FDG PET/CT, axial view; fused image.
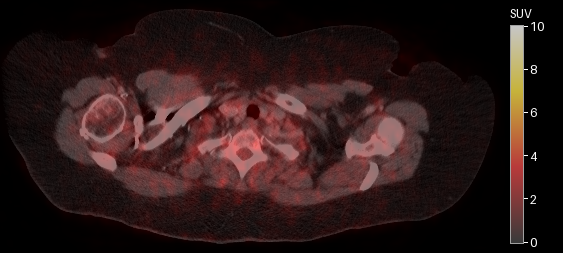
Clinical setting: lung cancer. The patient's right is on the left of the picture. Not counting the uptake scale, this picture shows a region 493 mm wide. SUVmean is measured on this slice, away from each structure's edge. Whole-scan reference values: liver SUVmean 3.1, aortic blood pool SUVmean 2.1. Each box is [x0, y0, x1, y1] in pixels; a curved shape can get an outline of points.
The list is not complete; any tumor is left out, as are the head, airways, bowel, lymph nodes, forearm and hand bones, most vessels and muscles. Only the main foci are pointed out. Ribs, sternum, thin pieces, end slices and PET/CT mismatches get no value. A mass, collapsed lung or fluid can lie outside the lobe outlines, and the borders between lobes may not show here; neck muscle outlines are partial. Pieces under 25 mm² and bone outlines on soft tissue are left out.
Level of the thoracic inlet.
Left lobe of the thyroid: [249, 101, 268, 117]. The right lobe of the thyroid is at [226, 101, 248, 118]. The left paraspinal muscles are at [248, 165, 274, 188], mean SUV 1.6. Right paraspinal muscles [208, 162, 236, 185]: mean SUV 1.6. Left clavicle [275, 93, 305, 114]: mean SUV 1.1. Right clavicle outline 207,96 209,102 186,121 175,125 171,135 157,147 134,149 169,126 188,103: mean SUV 1.2. The left humerus is at [374, 116, 403, 147], mean SUV 1.2. Right humerus, [80, 94, 125, 143], mean SUV 1.4. The left scapula is at outline 374,134 395,149 375,158 377,176 367,188 361,189 369,163 361,156 349,157 346,145 350,139 364,143, mean SUV 1.4. Right scapula, outline 138,117 145,125 142,133 144,140 135,146 131,138 123,143 118,142 116,138 121,134 127,138 133,136 135,120 and [92, 152, 115, 170], mean SUV 1.7. Vertebra, outline 240,131 253,132 260,151 270,157 255,162 243,176 230,158 211,156 214,149 227,148, mean SUV 2.5. The right rib is at [198, 139, 225, 153]. The left rib is at [273, 145, 298, 159].